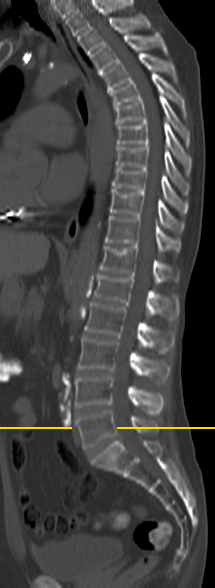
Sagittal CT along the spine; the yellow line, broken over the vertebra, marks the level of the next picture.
Level: L5.
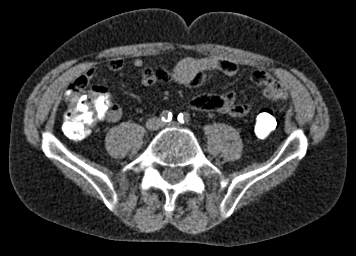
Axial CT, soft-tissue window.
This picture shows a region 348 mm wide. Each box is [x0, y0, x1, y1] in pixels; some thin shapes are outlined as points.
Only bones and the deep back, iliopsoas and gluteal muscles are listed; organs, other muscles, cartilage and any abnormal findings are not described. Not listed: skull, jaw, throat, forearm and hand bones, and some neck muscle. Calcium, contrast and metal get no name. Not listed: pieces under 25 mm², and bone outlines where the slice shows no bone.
L5 at [125, 128, 218, 173] and outline 148,172 157,172 171,186 192,176 200,192 187,190 178,193 173,199 172,210 167,210 164,191 152,185 144,187. Left iliac bone at outline 295,129 301,129 306,137 304,155 301,158 295,156 248,185 230,215 224,218 221,203 234,177 272,162. The right iliac bone is at outline 44,131 49,131 74,157 106,174 117,194 112,210 83,175 45,155 41,147. Sacrum at [221, 179, 226, 187]. The left paraspinal muscles are at [178, 196, 217, 232]. Right paraspinal muscles: [121, 183, 163, 228]. Left gluteus medius: outline 291,160 297,162 294,175 257,201 241,205 242,197 254,183. Right gluteus medius at outline 53,162 67,166 86,179 95,189 95,198 85,195 80,188 62,176 54,168. The left psoas muscle is at [205, 123, 240, 159]. Right psoas muscle: [105, 123, 144, 156].